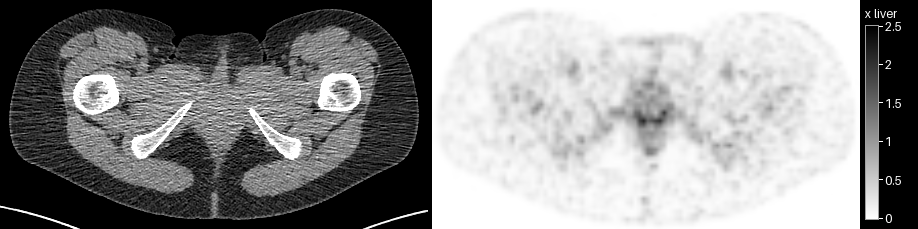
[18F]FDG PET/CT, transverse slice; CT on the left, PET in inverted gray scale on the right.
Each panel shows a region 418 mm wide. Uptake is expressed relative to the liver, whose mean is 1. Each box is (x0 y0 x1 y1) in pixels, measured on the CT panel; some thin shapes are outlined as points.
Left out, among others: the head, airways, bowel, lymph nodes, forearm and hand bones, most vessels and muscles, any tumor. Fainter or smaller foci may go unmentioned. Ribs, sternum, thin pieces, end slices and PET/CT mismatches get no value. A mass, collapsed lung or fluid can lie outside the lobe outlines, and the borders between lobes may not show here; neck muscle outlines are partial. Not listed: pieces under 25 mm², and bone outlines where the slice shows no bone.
Pelvis.
Anatomy and uptake:
Left gluteus maximus: outline 352,118 359,118 362,123 359,140 333,168 289,190 266,194 247,191 244,180 250,171 270,164 305,160; mean uptake 0.2 times the liver's
Right gluteus maximus: outline 72,115 99,129 124,157 137,161 165,161 182,167 188,172 188,185 179,190 160,190 129,182 103,170 70,142 66,124; mean uptake 0.2 times the liver's
Left iliopsoas: (306 72 320 85)
Right iliopsoas: (117 74 126 85)
Left inferior pubic (ischiopubic) ramus and ischium: outline 246,106 254,109 280,134 297,138 300,141 297,157 284,157 261,133; mean uptake 0.6 times the liver's
Right inferior pubic (ischiopubic) ramus and ischium: outline 190,101 193,102 182,119 151,153 145,157 133,154 130,142 133,137 153,132; mean uptake 0.6 times the liver's
Left femur: (318 72 361 111); mean uptake 0.4 times the liver's
Right femur: (72 74 119 114); mean uptake 0.4 times the liver's